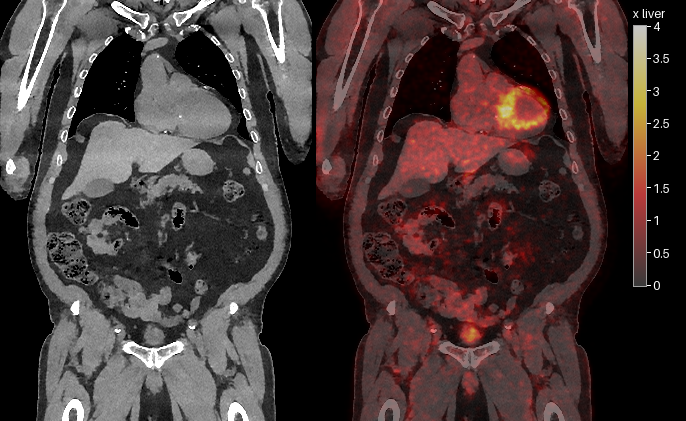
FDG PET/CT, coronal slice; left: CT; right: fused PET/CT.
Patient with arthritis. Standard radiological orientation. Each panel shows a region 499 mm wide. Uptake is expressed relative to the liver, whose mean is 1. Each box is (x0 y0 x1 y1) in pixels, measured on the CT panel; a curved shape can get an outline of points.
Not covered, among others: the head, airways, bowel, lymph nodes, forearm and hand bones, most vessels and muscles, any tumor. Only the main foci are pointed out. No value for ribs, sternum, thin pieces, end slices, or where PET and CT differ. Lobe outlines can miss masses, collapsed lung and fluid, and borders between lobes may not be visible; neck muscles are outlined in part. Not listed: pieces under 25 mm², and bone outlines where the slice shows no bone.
The plane lies in the middle of the trunk.
Bladder (143 325 164 344): up to 2.4 x liver. The gallbladder is at (83 177 113 196), about 0.3 x liver. The liver is at (62 120 196 198), mean uptake on this slice 1.0 times the whole liver's mean. The middle lobe of the right lung is at (68 91 132 134), about 0.1 x liver. The upper lobe of the left lung is at outline 194,32 202,32 209,37 228,60 230,69 235,77 235,85 237,86 248,136 243,136 238,131 238,124 243,115 229,97 222,94 213,85 205,83 199,80 197,76 189,73 175,56 175,49 179,42, about 0.2 x liver. The upper lobe of the right lung is at (79 35 142 96), about 0.2 x liver. The pancreas is at (146 172 200 201), about 0.4 x liver. Spleen: (244 167 249 173). Stomach with its contents (182 147 213 174) and (147 176 153 185): about 0.6 x liver. The heart muscle is at outline 197,90 211,92 227,106 231,114 231,124 223,133 210,138 195,139 182,135 176,130 173,111 179,109 179,102 182,96 189,95, about 1.5 x liver. Right atrium (134 89 170 131): about 0.8 x liver. Left ventricle (183 99 225 131) and (175 104 178 109): about 1.8 x liver. Right ventricle: (168 114 174 131). Aorta, (141 54 174 106), about 0.8 x liver. The left iliac or femoral artery is at (188 320 196 329). The right iliac or femoral artery is at (115 324 121 331). Left external iliac or femoral vein: (186 327 195 343). Right external iliac or femoral vein: (116 330 125 341). Portal or splenic vein at (135 159 142 163). Right ventricular outflow tract where it becomes the main pulmonary artery, (169 72 199 96), about 1.0 x liver. Left iliopsoas muscle (199 305 228 373): about 0.4 x liver. Right iliopsoas muscle, (80 310 111 373), about 0.4 x liver. Left pubis, (154 340 182 368), about 0.3 x liver. The left iliac bone is at (230 302 237 313). Right pubis (122 341 151 366): about 0.5 x liver. Right iliac bone: (70 300 78 313). The left clavicle is at outline 200,0 212,0 201,8 194,9 181,21 181,24 177,24 173,15 174,12 191,9, about 0.4 x liver. Right clavicle, outline 113,0 121,2 132,10 146,12 148,20 144,28 137,21 114,9, about 0.4 x liver. Left femur, (227 400 248 420), about 0.2 x liver. Right femur, (62 397 83 420), about 0.2 x liver. The left humerus is at (252 0 284 61), about 0.2 x liver. The right humerus is at outline 42,0 66,1 57,14 50,41 34,77 29,94 25,103 18,109 19,87 21,86 21,80 23,79 30,49 32,48 32,42 35,39 43,14 and (6 159 14 173), about 0.4 x liver. The left scapula is at (239 0 244 1). Sternum at (149 25 153 31). Right ribs: (126 27 129 33) and (105 36 112 44) and (89 54 95 61) and (80 70 87 78) and (74 86 81 96) and (68 106 75 118) and (61 130 67 141) and (57 155 61 165). The left ribs are at (191 25 199 30) and (211 37 218 44) and (225 52 232 61) and (232 70 239 78) and (238 89 243 98) and (243 110 249 119) and (250 131 257 141) and (256 162 260 173).
Increased uptake in or close to the bladder lies at (152 329 158 340); up to 2.4 x liver.